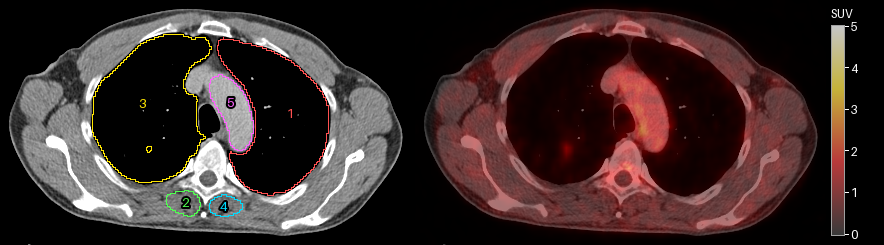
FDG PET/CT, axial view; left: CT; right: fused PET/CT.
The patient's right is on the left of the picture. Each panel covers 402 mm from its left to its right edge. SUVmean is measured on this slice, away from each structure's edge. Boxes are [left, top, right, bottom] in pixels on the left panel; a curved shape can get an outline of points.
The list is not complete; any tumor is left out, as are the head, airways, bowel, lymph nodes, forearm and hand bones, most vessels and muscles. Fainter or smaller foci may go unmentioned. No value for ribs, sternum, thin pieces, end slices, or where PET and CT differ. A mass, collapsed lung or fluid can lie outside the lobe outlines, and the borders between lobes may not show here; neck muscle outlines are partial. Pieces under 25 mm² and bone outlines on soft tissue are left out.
Chest.
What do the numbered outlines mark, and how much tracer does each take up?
1: left upper lobe, SUVmean 0.3
2: right deep back muscles, SUVmean 0.6
3: right upper lobe, SUVmean 0.3
4: left deep back muscles, SUVmean 0.8
5: aorta, SUVmean 1.7
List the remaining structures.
Left scapula: outline 357,150 363,152 362,158 349,165 343,184 320,210 320,215 325,219 317,224 300,223 284,228 284,221 307,216 323,203 341,182 346,158; SUVmean 0.8
Right scapula: outline 51,135 64,141 73,173 91,194 111,205 127,204 131,214 115,206 98,206 90,210 78,207 73,202 81,196 81,190 67,168 65,155 47,144 46,139; SUVmean 0.9
Sternum: [198, 20, 230, 36]
Vertebra: outline 215,142 219,143 225,156 223,179 239,190 240,195 224,190 204,202 191,187 177,189 175,185 194,175 198,153 207,143 214,145; SUVmean 1.4
Right ribs: [140, 26, 168, 41] and [86, 79, 100, 101] and [83, 122, 91, 142] and [95, 156, 131, 190] and [180, 160, 192, 176]
Left ribs: [258, 39, 288, 56] and [321, 86, 336, 110] and [321, 140, 334, 169] and [226, 164, 247, 191] and outline 300,185 305,185 305,189 296,198 283,204 266,201 261,198 276,199